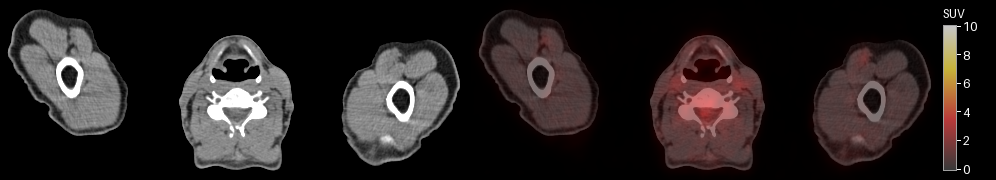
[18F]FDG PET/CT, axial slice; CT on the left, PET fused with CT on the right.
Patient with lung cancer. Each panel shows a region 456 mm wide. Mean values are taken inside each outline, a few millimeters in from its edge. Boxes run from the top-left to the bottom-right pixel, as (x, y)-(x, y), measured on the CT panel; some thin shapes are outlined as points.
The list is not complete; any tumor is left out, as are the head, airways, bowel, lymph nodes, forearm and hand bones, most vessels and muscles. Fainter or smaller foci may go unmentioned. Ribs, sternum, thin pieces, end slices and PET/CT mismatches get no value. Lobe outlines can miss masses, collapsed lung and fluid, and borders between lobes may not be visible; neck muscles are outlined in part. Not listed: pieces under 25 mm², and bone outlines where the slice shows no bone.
Level of the middle cervical spine.
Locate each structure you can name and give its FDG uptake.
Anatomy and uptake:
- Left humerus: (387, 80)-(413, 122); SUVmean about 0.3
- Right humerus: (56, 56)-(82, 98); SUVmean about 0.3
- Left scapula: (383, 137)-(392, 143)
- Cervical vertebra: outline (233, 88) (240, 88) (252, 96) (261, 91) (252, 98) (253, 102) (267, 98) (261, 104) (266, 114) (245, 121) (243, 135) (236, 127) (252, 114) (252, 106) (222, 106) (221, 112) (229, 123) (208, 114) (208, 107) (221, 101) (218, 97) (215, 103) (208, 100) (213, 97) (213, 91) (224, 96); SUVmean about 2.5